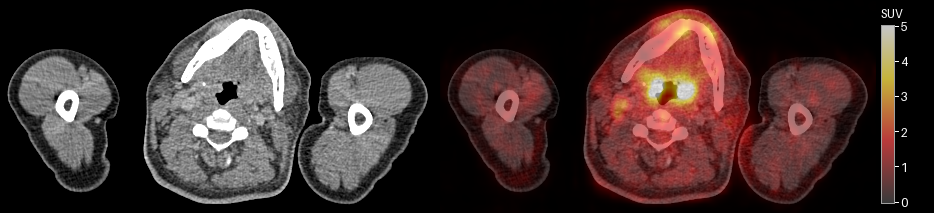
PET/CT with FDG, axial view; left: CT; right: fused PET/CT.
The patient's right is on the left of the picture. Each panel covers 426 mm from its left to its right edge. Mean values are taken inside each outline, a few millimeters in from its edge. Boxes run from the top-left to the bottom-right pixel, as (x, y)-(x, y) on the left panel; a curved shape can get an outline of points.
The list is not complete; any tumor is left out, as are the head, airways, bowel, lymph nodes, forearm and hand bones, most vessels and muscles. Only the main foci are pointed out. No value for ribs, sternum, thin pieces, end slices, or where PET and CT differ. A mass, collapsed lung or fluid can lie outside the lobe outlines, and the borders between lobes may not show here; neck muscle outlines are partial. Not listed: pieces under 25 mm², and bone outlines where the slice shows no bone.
Level of the upper cervical spine.
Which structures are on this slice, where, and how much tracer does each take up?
Left humerus, (348, 103)-(371, 135), SUVmean 0.9. The right humerus is at (56, 90)-(78, 121), SUVmean 0.9. Cervical vertebrae (parts of two levels): (213, 110)-(229, 118) and (207, 116)-(235, 129) and (193, 124)-(206, 135) and (209, 127)-(246, 149).
A focus of increased uptake lies at the level of the upper neck, near the midline, in front of the spine, at (201, 70)-(257, 105); peak above SUV 5, the top of the scale. A focus of increased uptake lies at the level of the upper neck, over 4 cm in front of the spine, left of the midline, at (263, 24)-(275, 40); peak SUV 3.5 in this picture. There is a focus of increased uptake at the level of the upper neck, over 4 cm in front of the spine (peak SUV 3.4 in this picture), at (236, 25)-(248, 36). There is a focus of increased uptake at the level of the upper neck, over 4 cm in front of the spine, near the midline (peak SUV 3.1 in this picture), at (222, 20)-(229, 25). Focal uptake at the level of the upper neck, over 4 cm in front of the spine, at (236, 16)-(247, 23): peak SUV 2.9 in this picture.